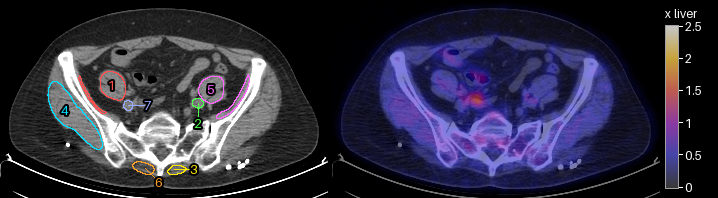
PET/CT with FDG, axial view; left: CT; right: fused PET/CT.
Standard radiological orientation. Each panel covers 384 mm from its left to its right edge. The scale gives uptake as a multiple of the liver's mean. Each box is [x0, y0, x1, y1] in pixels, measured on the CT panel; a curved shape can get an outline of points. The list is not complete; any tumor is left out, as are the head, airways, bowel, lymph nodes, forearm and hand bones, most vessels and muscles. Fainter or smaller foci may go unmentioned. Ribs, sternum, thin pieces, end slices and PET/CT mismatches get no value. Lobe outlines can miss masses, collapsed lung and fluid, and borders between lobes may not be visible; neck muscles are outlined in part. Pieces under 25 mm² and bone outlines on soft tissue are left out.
Pelvic level.
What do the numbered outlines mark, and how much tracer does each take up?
1: right psoas and iliacus, mean uptake 0.6 times the liver's
2: left iliac vein
3: left deep back muscles
4: right gluteus medius, mean uptake 0.6 times the liver's
5: left psoas and iliacus, mean uptake 0.4 times the liver's
6: right deep back muscles
7: right iliac vein
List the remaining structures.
Left iliac artery: [192, 88, 196, 92]
Right iliac artery: [126, 89, 133, 96]
Left gluteus maximus: [223, 146, 254, 164]
Right gluteus maximus: [81, 147, 104, 163]
Left gluteus medius: outline 270,77 276,82 279,95 273,120 265,130 238,148 225,152 223,147 228,136 256,104; mean uptake 0.5 times the liver's
Left ilium: outline 253,58 261,59 265,63 257,91 224,137 218,162 202,169 196,164 198,148 209,138 211,124 228,117 241,102 250,85; mean uptake 0.6 times the liver's
Right ilium: outline 67,51 71,54 73,71 83,94 99,113 115,124 114,139 124,154 124,160 118,167 105,155 105,144 95,119 66,82 58,58; mean uptake 0.6 times the liver's
Sacrum: [115, 113, 208, 175]; mean uptake 0.6 times the liver's